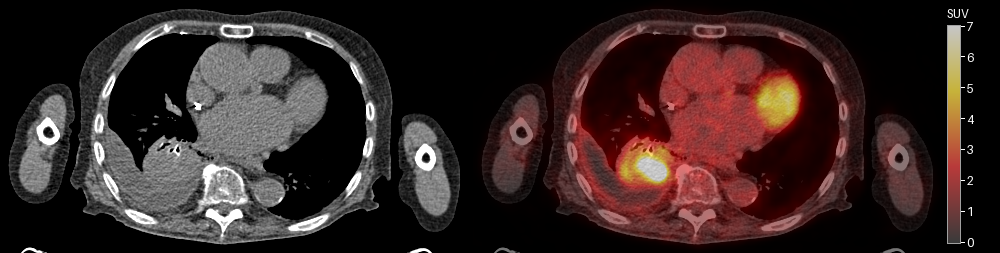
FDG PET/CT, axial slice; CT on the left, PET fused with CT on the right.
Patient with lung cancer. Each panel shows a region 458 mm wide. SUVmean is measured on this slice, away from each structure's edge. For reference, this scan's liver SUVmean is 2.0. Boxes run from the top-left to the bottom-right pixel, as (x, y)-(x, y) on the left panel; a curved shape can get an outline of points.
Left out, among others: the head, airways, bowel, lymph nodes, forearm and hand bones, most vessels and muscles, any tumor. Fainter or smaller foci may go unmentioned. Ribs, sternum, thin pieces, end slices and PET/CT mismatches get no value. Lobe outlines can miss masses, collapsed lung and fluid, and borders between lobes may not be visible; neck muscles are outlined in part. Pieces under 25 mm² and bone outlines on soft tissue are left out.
Chest.
| Structure | Location | Uptake |
|---|---|---|
| left lower lobe | (264, 138)-(362, 219) | SUVmean 0.6, well below the liver |
| right lower lobe | outline (121, 138) (124, 141) (133, 139) (154, 141) (147, 147) (142, 158) (141, 170) (136, 166) (130, 149) and (175, 125)-(195, 141) | - |
| right middle lobe | (109, 64)-(192, 140) | SUVmean 0.7, well below the liver |
| left upper lobe | outline (260, 36) (305, 39) (334, 51) (348, 65) (359, 85) (365, 107) (363, 146) (336, 137) (303, 138) (326, 115) (329, 88) (320, 71) (292, 50) (279, 44) (250, 43) (249, 38) | SUVmean 0.5, well below the liver |
| right upper lobe | (118, 34)-(215, 81) | SUVmean 0.4, well below the liver |
| myocardium | (281, 76)-(329, 133) | SUVmean 4.5, well above the liver |
| left atrium | (203, 98)-(288, 153) | SUVmean 1.9, similar to the liver |
| right atrium | (186, 70)-(211, 106) | SUVmean 1.9, similar to the liver |
| left ventricle | (283, 105)-(292, 123) | - |
| aorta | (200, 44)-(249, 92) and (253, 178)-(285, 206) | SUVmean 1.9, similar to the liver |
| junction of the right ventricular outflow tract and the main pulmonary artery | (252, 50)-(288, 80) | - |
| left deep back muscles | (229, 221)-(274, 237) | SUVmean 1.1 |
| right deep back muscles | (176, 219)-(217, 235) | SUVmean 1.0 |
| left humerus | (415, 143)-(435, 170) | SUVmean 0.5 |
| right humerus | (37, 117)-(59, 144) | SUVmean 0.6 |
| sternum | (221, 25)-(252, 37) | - |
| vertebra | (204, 165)-(245, 204) and (206, 211)-(242, 230) | SUVmean 1.8 |
| right ribs | (135, 28)-(162, 49) and (103, 76)-(114, 97) and (95, 114)-(102, 132) and (95, 142)-(103, 164) and (104, 174)-(118, 200) and (127, 210)-(155, 223) | - |
| left ribs | (311, 34)-(329, 46) and (350, 64)-(362, 83) and (366, 104)-(372, 120) and (363, 138)-(371, 157) and (346, 173)-(360, 197) and (289, 216)-(326, 229) | - |
An area of increased uptake lies in the chest, right of the midline, next to the right lower lobe, covering (145, 140)-(203, 186); peak above SUV 7, the top of the scale.